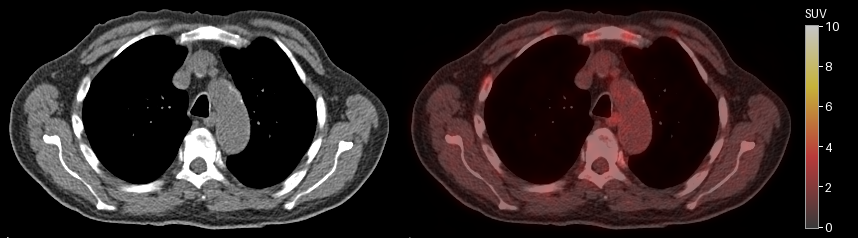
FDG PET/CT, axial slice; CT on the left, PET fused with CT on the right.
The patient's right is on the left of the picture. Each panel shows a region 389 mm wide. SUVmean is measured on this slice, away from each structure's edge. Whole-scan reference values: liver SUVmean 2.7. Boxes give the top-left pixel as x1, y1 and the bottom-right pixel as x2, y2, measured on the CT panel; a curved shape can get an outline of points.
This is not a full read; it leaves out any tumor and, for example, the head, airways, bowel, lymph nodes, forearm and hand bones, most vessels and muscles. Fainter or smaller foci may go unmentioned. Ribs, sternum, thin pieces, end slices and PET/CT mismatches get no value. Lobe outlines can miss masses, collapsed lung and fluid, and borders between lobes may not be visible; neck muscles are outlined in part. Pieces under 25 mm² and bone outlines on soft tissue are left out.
Chest.
Left lower lobe, x1=226 y1=153 x2=295 y2=187, SUVmean 0.4, well below the liver. The right lower lobe is at x1=99 y1=148 x2=176 y2=183, SUVmean 0.5, well below the liver. Left upper lobe, x1=223 y1=39 x2=316 y2=163, SUVmean 0.4, well below the liver. The right upper lobe is at x1=83 y1=36 x2=190 y2=155, SUVmean 0.4, well below the liver. The aorta is at x1=209 y1=80 x2=250 y2=153, SUVmean 1.8, below the liver. The left deep back muscles are at x1=203 y1=182 x2=233 y2=204, SUVmean 1.1. Right deep back muscles x1=162 y1=180 x2=195 y2=199: SUVmean 1.0. Left scapula at outline 341,141 350,142 352,146 349,149 342,151 338,155 334,170 317,186 301,194 294,201 293,205 288,207 286,205 288,203 299,194 313,186 332,169 339,143. Right scapula: outline 45,135 55,135 59,138 61,156 66,166 82,179 104,204 111,208 97,207 97,199 93,193 64,167 60,160 58,147 47,143 44,140. Sternum: x1=182 y1=26 x2=237 y2=44. Vertebrae (parts of two levels): x1=189 y1=128 x2=211 y2=141 and x1=177 y1=137 x2=227 y2=186. The right ribs are at x1=114 y1=33 x2=148 y2=56 and x1=77 y1=79 x2=88 y2=101 and x1=72 y1=116 x2=82 y2=138 and x1=82 y1=147 x2=99 y2=172 and x1=126 y1=183 x2=159 y2=190. Left ribs at x1=277 y1=42 x2=304 y2=82 and x1=317 y1=99 x2=324 y2=126 and x1=308 y1=139 x2=319 y2=163 and x1=217 y1=155 x2=221 y2=166 and x1=276 y1=171 x2=304 y2=195.